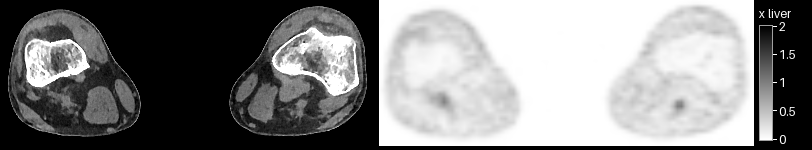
PET/CT with FDG, axial view; left: CT; right: PET, darker meaning more uptake.
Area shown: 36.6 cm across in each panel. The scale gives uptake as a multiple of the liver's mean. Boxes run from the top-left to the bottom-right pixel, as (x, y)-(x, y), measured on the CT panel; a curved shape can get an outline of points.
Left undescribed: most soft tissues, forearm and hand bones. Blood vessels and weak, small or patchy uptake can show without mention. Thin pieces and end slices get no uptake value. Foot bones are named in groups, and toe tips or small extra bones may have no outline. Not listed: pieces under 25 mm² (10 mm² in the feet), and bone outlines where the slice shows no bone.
Level of the knees.
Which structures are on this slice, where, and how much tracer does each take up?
Structures:
Left femur: (272, 27)-(358, 95); about 0.1 x liver
Right femur: (24, 38)-(89, 86); about 0.1 x liver